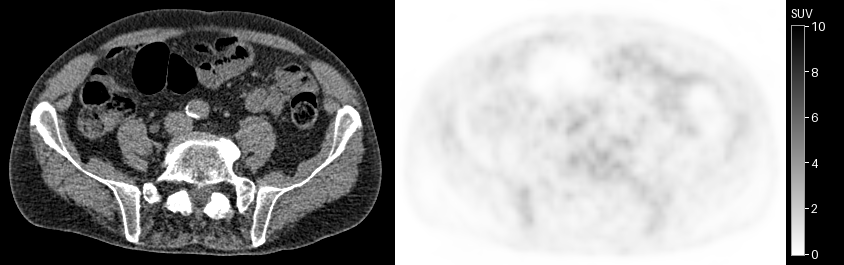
[18F]FDG PET/CT, transverse slice; CT on the left, PET in inverted gray scale on the right.
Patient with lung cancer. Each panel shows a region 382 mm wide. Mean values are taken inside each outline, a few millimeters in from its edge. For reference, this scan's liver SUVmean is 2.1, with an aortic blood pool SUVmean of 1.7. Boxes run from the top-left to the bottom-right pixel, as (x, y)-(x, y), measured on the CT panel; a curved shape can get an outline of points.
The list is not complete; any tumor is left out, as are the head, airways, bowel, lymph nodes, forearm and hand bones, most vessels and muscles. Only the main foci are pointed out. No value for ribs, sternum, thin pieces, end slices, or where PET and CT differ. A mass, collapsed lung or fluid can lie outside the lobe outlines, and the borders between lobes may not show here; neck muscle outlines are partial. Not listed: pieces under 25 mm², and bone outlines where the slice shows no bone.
Pelvic level.
Outlined structures:
Aorta: (192, 100)-(208, 110)
Left common iliac artery: (195, 105)-(208, 119)
Right common iliac artery: (187, 106)-(195, 116)
Inferior vena cava: (167, 113)-(188, 122)
Left deep back muscles: (204, 222)-(246, 249); SUVmean about 0.6
Right deep back muscles: (146, 213)-(191, 247); SUVmean about 0.5
Left gluteus medius: outline (355, 136) (359, 137) (362, 152) (351, 187) (292, 224) (273, 230) (270, 222) (283, 197) (308, 185) (334, 165); SUVmean about 0.6
Right gluteus medius: outline (35, 140) (45, 143) (73, 171) (105, 190) (117, 205) (118, 218) (115, 221) (107, 218) (53, 190) (42, 178) (33, 152); SUVmean about 0.6
Left psoas: (238, 117)-(274, 164); SUVmean about 0.8
Left iliacus: outline (329, 123) (332, 123) (331, 148) (319, 164) (294, 181) (282, 184) (266, 181) (267, 174) (272, 171) (291, 171) (301, 160) (311, 156) (320, 145); SUVmean about 0.7
Right psoas: (118, 119)-(152, 164); SUVmean about 0.9
Right iliacus: (86, 159)-(123, 178); SUVmean about 0.7
Left ilium: outline (343, 105) (352, 106) (359, 114) (360, 122) (342, 152) (308, 181) (275, 199) (266, 223) (265, 241) (253, 245) (250, 231) (259, 188) (264, 185) (282, 188) (309, 176) (329, 155) (336, 113); SUVmean about 1.4
Right ilium: outline (42, 100) (54, 106) (61, 141) (75, 159) (99, 176) (137, 188) (140, 226) (137, 242) (127, 239) (121, 206) (109, 186) (79, 170) (47, 144) (36, 125) (32, 124) (33, 109); SUVmean about 1.4
Sacrum: (236, 185)-(254, 212) and (143, 185)-(160, 202) and (221, 197)-(228, 204); SUVmean about 1.2
Vertebra: (159, 140)-(254, 187) and (173, 196)-(189, 213) and (206, 199)-(223, 218); SUVmean about 1.9